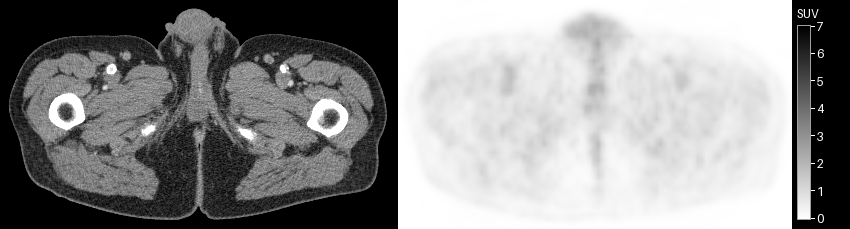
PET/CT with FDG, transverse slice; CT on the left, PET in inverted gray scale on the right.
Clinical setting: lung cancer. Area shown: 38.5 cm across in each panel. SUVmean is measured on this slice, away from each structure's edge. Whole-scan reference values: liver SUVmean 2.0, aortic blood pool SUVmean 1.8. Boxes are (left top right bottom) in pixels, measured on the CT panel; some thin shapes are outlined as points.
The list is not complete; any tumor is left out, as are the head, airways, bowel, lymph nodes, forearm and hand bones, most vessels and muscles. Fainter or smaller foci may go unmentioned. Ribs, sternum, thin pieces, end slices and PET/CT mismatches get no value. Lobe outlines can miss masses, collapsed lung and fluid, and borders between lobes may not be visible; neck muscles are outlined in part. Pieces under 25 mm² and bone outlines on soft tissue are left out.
The slice passes through the pelvis.
| Structure | Location | Uptake |
|---|---|---|
| left gluteus maximus | (240 148 346 198) | SUVmean 0.6 |
| right gluteus maximus | (53 144 155 195) | SUVmean 0.7 |
| left ischium | (239 128 252 138) | - |
| right ischium | (144 125 153 134) | - |
| left femur | (307 99 347 136) | SUVmean 0.7 |
| right femur | (49 93 84 129) | SUVmean 0.5 |